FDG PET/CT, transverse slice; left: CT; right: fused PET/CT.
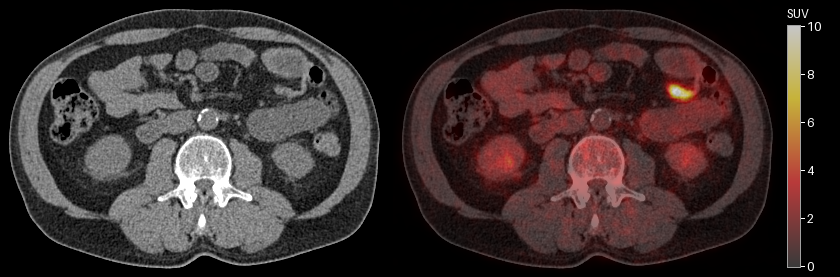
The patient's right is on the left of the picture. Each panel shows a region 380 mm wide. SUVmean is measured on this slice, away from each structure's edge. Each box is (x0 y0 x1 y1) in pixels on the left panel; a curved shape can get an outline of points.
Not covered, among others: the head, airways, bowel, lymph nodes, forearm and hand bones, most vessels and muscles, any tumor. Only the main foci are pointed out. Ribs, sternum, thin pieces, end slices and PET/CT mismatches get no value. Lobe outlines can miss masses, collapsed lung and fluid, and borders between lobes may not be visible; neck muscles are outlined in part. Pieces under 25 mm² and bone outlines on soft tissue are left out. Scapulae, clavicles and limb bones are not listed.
Abdominal level.
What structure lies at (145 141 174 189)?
Right psoas, SUVmean 1.0.
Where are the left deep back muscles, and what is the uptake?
At (210 201 278 246); SUVmean 1.0.
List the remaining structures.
Right deep back muscles: (125 202 195 249); SUVmean 0.8
Right kidney: (85 135 131 178); SUVmean 2.7
Inferior vena cava: (169 116 192 132)
Aorta: (196 109 217 129); SUVmean 1.2
Left kidney: (272 142 314 177); SUVmean 2.5
Vertebrae (parts of two levels): (158 136 251 208) and (199 216 204 225); SUVmean 2.1
Left psoas: (230 141 260 186); SUVmean 0.8
Increased uptake in or close to the right kidney lies at (113 157 118 165); peak SUV 4.6 in this picture.
There is also increased uptake at (275 84 301 101) (peak above SUV 10, the top of the scale), outside the named organs.